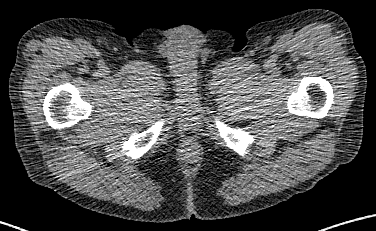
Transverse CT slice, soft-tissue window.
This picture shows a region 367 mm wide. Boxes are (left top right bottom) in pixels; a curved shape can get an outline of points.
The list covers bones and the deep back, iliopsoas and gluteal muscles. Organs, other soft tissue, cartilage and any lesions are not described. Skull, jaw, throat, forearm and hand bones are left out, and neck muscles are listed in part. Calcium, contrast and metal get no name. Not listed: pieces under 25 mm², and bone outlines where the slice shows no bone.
The slice passes through the pelvis.
[{"structure": "left inferior pubic (ischiopubic) ramus and ischium", "location": "(216 118 253 154)"}, {"structure": "right inferior pubic (ischiopubic) ramus and ischium", "location": "(123 120 162 158)"}, {"structure": "left femur", "location": "(287 76 333 118)"}, {"structure": "right femur", "location": "(43 83 90 128)"}, {"structure": "left gluteus maximus", "location": "(222 132 333 202)"}, {"structure": "right gluteus maximus", "location": "(43 145 159 207)"}]